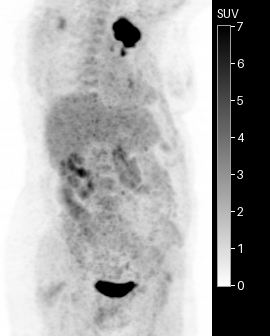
MIP of an FDG PET scan, seen from 45° right of the front (right anterior oblique), shoulders to thighs, in inverted gray scale.
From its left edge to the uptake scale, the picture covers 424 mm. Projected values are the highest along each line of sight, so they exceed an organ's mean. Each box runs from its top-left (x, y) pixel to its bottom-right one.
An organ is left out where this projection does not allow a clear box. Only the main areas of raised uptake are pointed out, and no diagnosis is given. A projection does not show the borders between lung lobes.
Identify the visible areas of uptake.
| Structure | Location | Uptake |
|---|---|---|
| heart | (92, 67) to (159, 111) | peak SUV 4.1 in this picture |
| liver | (43, 93) to (150, 176) | projected value about SUV 2.9 |
| left kidney | (108, 134) to (144, 192) | peak SUV 5.1 in this picture |
| right kidney | (54, 151) to (103, 201) | peak above SUV 7, the top of the scale |
| urinary bladder | (92, 278) to (141, 299) | peak above SUV 7, the top of the scale |
Increased uptake in the chest, left of the midline covers (112, 16) to (142, 57) (peak above SUV 7, the top of the scale). There is a focus of increased uptake in the right arm or shoulder (peak SUV 3.7 in this picture), at (58, 19) to (65, 29).
Further increased uptake at (73, 206) to (84, 218) and (65, 193) to (77, 207) (highest among them: peak SUV 4.8 in this picture) lies outside the named organs, though on this projection it may overlap them.